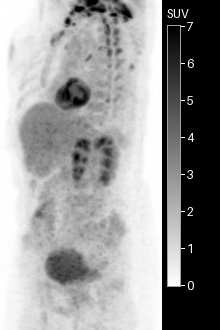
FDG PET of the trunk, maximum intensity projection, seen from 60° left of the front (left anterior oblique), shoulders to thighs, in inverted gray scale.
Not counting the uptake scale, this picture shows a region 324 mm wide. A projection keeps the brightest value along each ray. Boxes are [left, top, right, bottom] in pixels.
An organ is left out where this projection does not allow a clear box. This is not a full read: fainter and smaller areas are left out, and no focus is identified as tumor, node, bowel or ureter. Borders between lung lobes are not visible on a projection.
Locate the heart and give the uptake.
At [44, 68, 93, 113]; peak above SUV 7, the top of the scale.
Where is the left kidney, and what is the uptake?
At [87, 131, 120, 191]; peak SUV 6.5 in this picture.
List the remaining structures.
Liver: [16, 101, 93, 185]; projected value about SUV 3.1
Urinary bladder: [44, 251, 91, 287]; peak SUV 5.7 in this picture
Right kidney: [66, 131, 94, 186]; peak above SUV 7, the top of the scale
An area of increased uptake lies in the lower neck, right of the midline, covering [72, 0, 107, 14]; peak above SUV 7, the top of the scale. Increased uptake in the chest, left of the midline covers [103, 0, 133, 23] (peak above SUV 7, the top of the scale). Focal uptake in the lower neck or upper chest, right of the midline, at [63, 16, 72, 26]: peak above SUV 7, the top of the scale. There is a focus of increased uptake in the lower neck or upper chest, left of the midline (peak SUV 6.3 in this picture), at [85, 12, 94, 17]. A focus of increased uptake lies in the chest, left of the midline, at [105, 23, 111, 36]; peak SUV 5.4 in this picture. There is a focus of increased uptake in the chest, right of the midline (peak SUV 4.9 in this picture), at [106, 49, 112, 56].